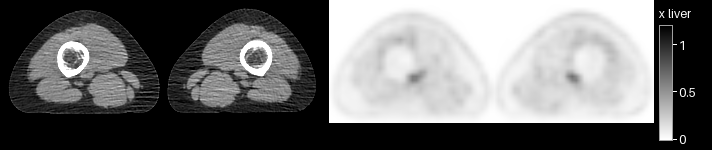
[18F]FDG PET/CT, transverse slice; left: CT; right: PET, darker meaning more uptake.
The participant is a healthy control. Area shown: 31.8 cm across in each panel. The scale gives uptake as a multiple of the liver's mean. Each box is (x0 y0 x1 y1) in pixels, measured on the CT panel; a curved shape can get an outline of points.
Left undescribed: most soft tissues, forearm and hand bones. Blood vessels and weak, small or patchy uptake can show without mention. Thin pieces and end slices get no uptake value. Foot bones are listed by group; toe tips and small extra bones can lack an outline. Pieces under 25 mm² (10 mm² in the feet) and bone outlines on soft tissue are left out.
Thighs.
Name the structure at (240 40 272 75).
Left femur, mean uptake 0.1 times the liver's.
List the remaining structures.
Right femur: (57 41 89 77); mean uptake 0.1 times the liver's